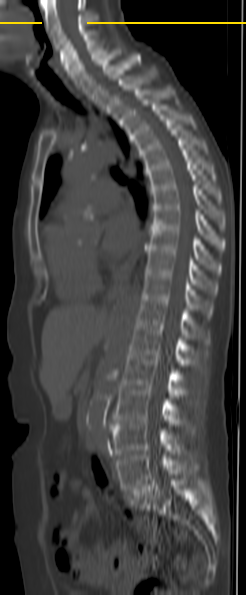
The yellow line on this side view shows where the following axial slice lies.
The line runs through the body of C2.
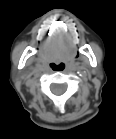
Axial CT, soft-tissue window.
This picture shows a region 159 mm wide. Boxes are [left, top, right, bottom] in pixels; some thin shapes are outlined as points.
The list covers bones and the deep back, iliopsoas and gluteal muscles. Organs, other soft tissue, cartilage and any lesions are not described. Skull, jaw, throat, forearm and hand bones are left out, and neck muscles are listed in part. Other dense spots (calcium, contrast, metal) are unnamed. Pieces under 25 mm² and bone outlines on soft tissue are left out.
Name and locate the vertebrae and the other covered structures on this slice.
C2 vertebra: outline 57,72 64,75 72,74 81,79 78,81 76,90 64,101 63,112 42,90 40,82 43,75 52,75